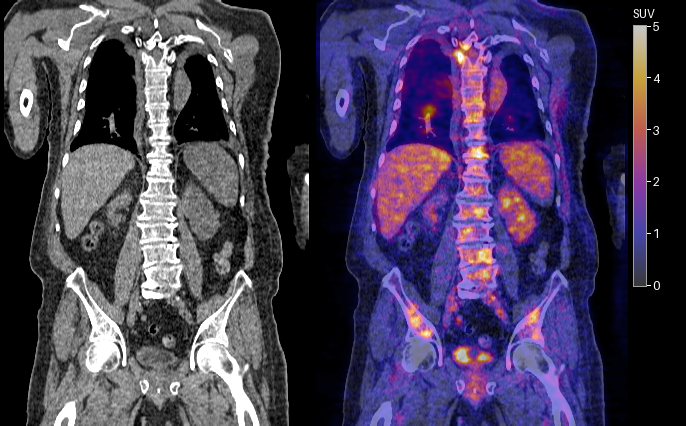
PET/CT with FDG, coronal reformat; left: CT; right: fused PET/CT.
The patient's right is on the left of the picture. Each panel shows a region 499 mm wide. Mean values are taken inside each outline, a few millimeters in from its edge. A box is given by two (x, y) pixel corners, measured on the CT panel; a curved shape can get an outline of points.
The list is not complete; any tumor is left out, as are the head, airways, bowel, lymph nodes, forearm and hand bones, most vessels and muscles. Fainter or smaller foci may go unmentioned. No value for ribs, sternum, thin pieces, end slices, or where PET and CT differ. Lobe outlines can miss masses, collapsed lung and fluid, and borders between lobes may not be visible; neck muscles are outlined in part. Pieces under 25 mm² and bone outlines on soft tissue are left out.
The plane lies in the back part of the trunk.
[{"structure": "bladder", "location": "(136, 347)-(176, 367)", "uptake": "peak above the display maximum of SUV 5"}, {"structure": "left kidney", "location": "(182, 184)-(218, 239)", "uptake": "mean SUV 3.0"}, {"structure": "right kidney", "location": "(107, 190)-(130, 224)", "uptake": "mean SUV 1.9"}, {"structure": "liver", "location": "(61, 145)-(134, 237)", "uptake": "mean SUV 2.6 outside the foci"}, {"structure": "lower lobe of the left lung", "location": "(174, 56)-(228, 144) and (222, 139)-(227, 140) and (207, 139)-(211, 140)", "uptake": "mean SUV 1.0"}, {"structure": "lower lobe of the right lung", "location": "(70, 58)-(139, 153)", "uptake": "mean SUV 1.3"}, {"structure": "upper lobe of the right lung", "location": "(90, 38)-(129, 72)", "uptake": "mean SUV 1.4"}, {"structure": "spleen", "location": "(183, 143)-(238, 207)", "uptake": "mean SUV 2.6"}, {"structure": "aorta", "location": "(172, 69)-(190, 110)", "uptake": "mean SUV 2.7"}, {"structure": "left iliac vein", "location": "outline (171, 293) (181, 298) (182, 303) (189, 310) (191, 315) (190, 324) (186, 322) (182, 308) (175, 303) (169, 303) (167, 301) (166, 298)", "uptake": "mean SUV 2.2"}, {"structure": "right iliac vein", "location": "(127, 289)-(139, 326)", "uptake": "mean SUV 1.9"}, {"structure": "left paraspinal muscles", "location": "(159, 15)-(178, 38)", "uptake": "mean SUV 1.3"}, {"structure": "right paraspinal muscles", "location": "(132, 13)-(153, 37)", "uptake": "mean SUV 1.5"}, {"structure": "left gluteus medius", "location": "(238, 287)-(259, 352)", "uptake": "mean SUV 1.1"}, {"structure": "right gluteus medius", "location": "(52, 291)-(75, 348)", "uptake": "mean SUV 0.9"}, {"structure": "left gluteus minimus", "location": "(227, 304)-(243, 354)", "uptake": "mean SUV 1.1"}, {"structure": "right gluteus minimus", "location": "(75, 298)-(89, 344)", "uptake": "mean SUV 0.9"}, {"structure": "left psoas muscle", "location": "(176, 203)-(201, 297)", "uptake": "mean SUV 0.9"}, {"structure": "left iliopsoas muscle", "location": "outline (229, 281) (232, 281) (234, 285) (229, 297) (209, 316) (200, 320) (197, 316) (197, 306) (206, 302) (213, 295) (223, 293)", "uptake": "mean SUV 0.9"}, {"structure": "right iliopsoas muscle", "location": "outline (134, 208) (137, 208) (134, 222) (138, 231) (140, 248) (139, 275) (135, 280) (130, 296) (123, 306) (120, 320) (115, 322) (94, 301) (90, 294) (90, 289) (95, 287) (110, 300) (115, 297) (115, 270) (124, 247) (129, 220) and (80, 375)-(90, 387)", "uptake": "mean SUV 1.0"}, {"structure": "left iliac bone and acetabulum", "location": "outline (239, 270) (243, 270) (250, 284) (249, 286) (246, 284) (243, 287) (243, 290) (229, 308) (224, 327) (227, 344) (226, 346) (210, 344) (204, 348) (198, 356) (194, 357) (194, 367) (191, 369) (190, 353) (197, 330) (205, 319) (220, 308) (230, 297) (235, 286) (235, 276)", "uptake": "mean SUV 1.6 outside the focus"}, {"structure": "left ischiopubic ramus", "location": "(169, 381)-(178, 395)"}, {"structure": "right iliac bone and acetabulum", "location": "outline (77, 266) (81, 266) (85, 286) (93, 301) (114, 321) (121, 334) (121, 339) (125, 345) (125, 365) (122, 365) (122, 357) (117, 356) (114, 348) (107, 344) (93, 344) (89, 339) (93, 327) (88, 310) (79, 295) (66, 284) (66, 278)", "uptake": "mean SUV 1.7 away from the focus"}, {"structure": "right ischiopubic ramus", "location": "(140, 379)-(148, 393)"}, {"structure": "sacrum", "location": "(143, 291)-(163, 297)"}, {"structure": "left femur", "location": "outline (203, 343) (221, 343) (230, 356) (234, 358) (239, 368) (242, 389) (252, 405) (258, 425) (239, 425) (236, 403) (228, 385) (216, 372) (200, 371) (196, 357) (197, 351) and (243, 364)-(246, 372)", "uptake": "mean SUV 0.8"}, {"structure": "right femur", "location": "(85, 340)-(118, 372) and (54, 402)-(75, 425)", "uptake": "mean SUV 0.6"}, {"structure": "left humerus", "location": "(305, 175)-(308, 183)"}, {"structure": "right humerus", "location": "(19, 88)-(32, 115)", "uptake": "mean SUV 1.1"}, {"structure": "left scapula", "location": "outline (197, 21) (212, 30) (215, 35) (218, 36) (219, 44) (223, 45) (225, 49) (229, 49) (231, 61) (225, 57) (224, 51) (219, 46) (216, 36) (210, 31) (205, 31) (201, 27) (198, 27)"}, {"structure": "right scapula", "location": "outline (80, 6) (91, 6) (98, 11) (103, 11) (104, 13) (106, 11) (106, 14) (104, 16) (97, 14) (90, 22) (74, 27) (68, 48) (65, 50) (59, 46) (58, 39) (67, 39) (74, 24) (83, 23) (91, 16) (87, 10)", "uptake": "mean SUV 1.0"}, {"structure": "vertebrae (parts of 15 levels)", "location": "(154, 19)-(156, 27) and (149, 32)-(161, 40) and (158, 38)-(175, 50) and (143, 41)-(154, 50) and (145, 51)-(167, 72) and (145, 73)-(166, 89) and (145, 90)-(168, 106) and (146, 107)-(167, 121) and (149, 124)-(168, 140) and (147, 141)-(170, 157) and (148, 160)-(170, 175) and (141, 178)-(175, 196) and (138, 199)-(175, 220) and (136, 223)-(177, 243) and (141, 244)-(178, 265) and (141, 266)-(181, 288)", "uptake": "mean SUV 2.5 outside the foci"}, {"structure": "right ribs", "location": "(122, 26)-(132, 33) and (90, 36)-(102, 50) and (136, 38)-(140, 46) and (142, 53)-(145, 61) and (83, 58)-(89, 67) and (80, 81)-(85, 91) and (77, 99)-(83, 110) and (74, 120)-(79, 134) and (63, 154)-(67, 166) and (55, 188)-(58, 196) and (56, 223)-(58, 230)"}, {"structure": "left ribs", "location": "(177, 36)-(203, 44) and (168, 51)-(174, 61) and (208, 54)-(217, 65) and (168, 68)-(170, 72) and (216, 77)-(221, 89) and (222, 99)-(227, 112) and (230, 122)-(234, 132) and (239, 154)-(243, 168) and (241, 195)-(243, 205)"}]
On PET there is increased uptake at (140, 349)-(152, 361) and (162, 353)-(171, 359), in or next to the bladder (highest among them: peak above the display maximum of SUV 5). On PET there is increased uptake at (188, 199)-(193, 205), (199, 197)-(203, 200) and (202, 214)-(207, 219), in or next to the left kidney (highest among them: SUV up to 4.9 here).
A focus of increased uptake lies in the chest, right of the midline, next to the spine, at (137, 45)-(151, 63); peak above the display maximum of SUV 5. There is a focus of increased uptake at the edge of the spine (peak above the display maximum of SUV 5), at (157, 148)-(167, 159). A focus of increased uptake lies in the spine, at (162, 251)-(173, 262); peak above the display maximum of SUV 5. Focal uptake in the right iliac bone, at (96, 319)-(101, 322): SUV up to 4.7 here. A focus of increased uptake lies in the spine, at (147, 229)-(153, 232); SUV up to 4.6 here. Focal uptake in the left iliac bone, at (216, 315)-(218, 320): SUV up to 4.6 here. Uptake next to a vertebra can come from degenerative change or muscle, though infection, inflammation or a tumor can look alike.